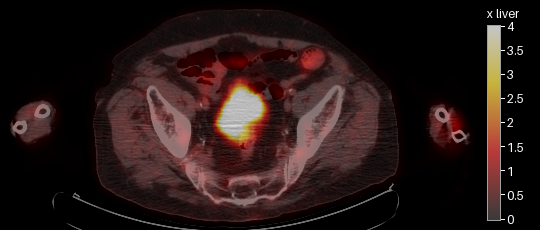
18F-FDG PET/CT, axial view; fused image.
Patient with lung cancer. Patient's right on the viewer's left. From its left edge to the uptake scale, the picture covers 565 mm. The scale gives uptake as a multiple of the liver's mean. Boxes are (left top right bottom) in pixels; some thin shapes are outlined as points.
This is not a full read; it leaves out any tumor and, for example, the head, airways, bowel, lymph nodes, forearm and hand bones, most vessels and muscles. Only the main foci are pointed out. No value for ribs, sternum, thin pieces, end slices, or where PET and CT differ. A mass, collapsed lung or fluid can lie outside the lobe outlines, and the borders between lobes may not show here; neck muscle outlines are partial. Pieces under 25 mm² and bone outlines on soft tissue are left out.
The slice passes through the pelvis.
Left iliac artery: (289 88 295 95). Right iliac artery at (195 99 201 108). The left external iliac vein is at (283 100 290 111). Right iliac vein at (202 100 208 109). The left gluteus maximus is at outline 346,151 362,153 361,160 352,173 345,174 340,179 329,176 327,183 320,183 291,202 284,201 289,194 321,181 323,176 319,164, mean uptake 0.3 times the liver's. Right gluteus maximus outline 124,156 165,167 187,189 203,196 205,203 183,201 171,196 163,186 147,186 138,182 123,164: mean uptake 0.3 times the liver's. The left gluteus medius is at (321 95 375 156), mean uptake 0.4 times the liver's. The right gluteus medius is at (111 102 168 162), mean uptake 0.5 times the liver's. Left gluteus minimus outline 354,90 363,94 355,111 341,129 324,142 324,137 342,114 347,98: mean uptake 0.3 times the liver's. Right gluteus minimus, outline 133,94 140,97 146,118 163,147 147,138 137,125 129,103, mean uptake 0.4 times the liver's. Left iliopsoas, (292 74 345 115), mean uptake 0.3 times the liver's. Right iliopsoas (141 78 193 117): mean uptake 0.5 times the liver's. The left ilium is at outline 335,86 344,90 337,119 316,150 306,159 297,178 289,183 288,163 297,145 299,121, mean uptake 0.4 times the liver's. The right ilium is at outline 150,86 189,123 190,133 185,155 199,172 199,181 194,184 186,173 183,159 172,154 154,128 146,97, mean uptake 0.5 times the liver's. Sacrum, (200 161 287 205), mean uptake 0.4 times the liver's.
There is also increased uptake at (216 84 265 141) (peak over 4 x liver, where the scale ends).